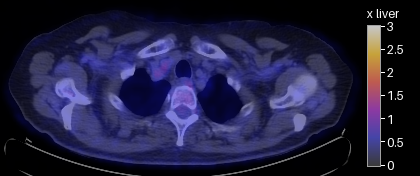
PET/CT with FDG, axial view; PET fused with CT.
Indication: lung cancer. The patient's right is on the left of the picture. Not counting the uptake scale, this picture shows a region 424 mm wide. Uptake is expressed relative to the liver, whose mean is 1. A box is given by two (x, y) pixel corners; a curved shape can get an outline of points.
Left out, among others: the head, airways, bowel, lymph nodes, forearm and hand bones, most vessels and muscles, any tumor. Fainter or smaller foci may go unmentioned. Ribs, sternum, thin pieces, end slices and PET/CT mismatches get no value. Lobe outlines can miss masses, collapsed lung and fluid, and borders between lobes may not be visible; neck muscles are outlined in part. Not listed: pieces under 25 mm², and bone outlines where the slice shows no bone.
The slice passes through the thoracic inlet.
The upper lobe of the left lung is at (199, 76)-(240, 122), about 0.2 x liver. Upper lobe of the right lung, (121, 69)-(168, 114), about 0.3 x liver. The left lobe of the thyroid is at (192, 58)-(199, 64) and (182, 54)-(189, 57). Right lobe of the thyroid: (169, 54)-(181, 64). Left paraspinal muscles, (185, 123)-(209, 144), about 0.3 x liver. Right paraspinal muscles (148, 119)-(175, 141): about 0.3 x liver. The left clavicle is at (199, 45)-(227, 60). Right clavicle at (137, 41)-(167, 59). Left humerus (290, 71)-(318, 101): about 0.4 x liver. The left scapula is at (269, 86)-(302, 107) and (294, 114)-(306, 129), about 0.4 x liver. The right scapula is at (55, 78)-(91, 128), about 0.6 x liver. The vertebra is at (171, 86)-(196, 109) and outline (168, 112) (174, 113) (180, 119) (187, 119) (194, 115) (197, 117) (185, 128) (180, 145) (176, 143) (178, 139) (177, 128) (166, 116), about 0.8 x liver. Right ribs: (121, 68)-(134, 79) and (110, 95)-(122, 109). The left ribs are at (227, 77)-(238, 90) and (240, 104)-(251, 116) and (210, 123)-(234, 130).